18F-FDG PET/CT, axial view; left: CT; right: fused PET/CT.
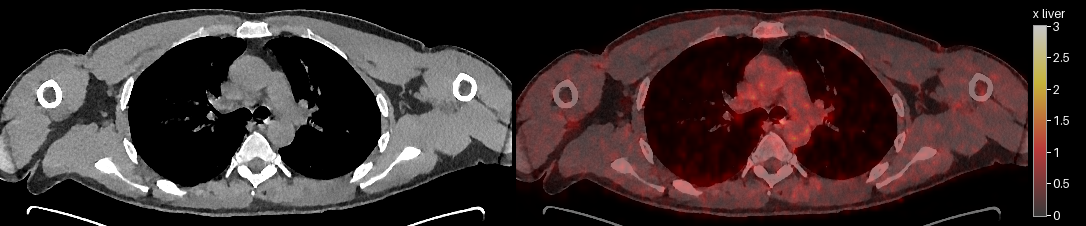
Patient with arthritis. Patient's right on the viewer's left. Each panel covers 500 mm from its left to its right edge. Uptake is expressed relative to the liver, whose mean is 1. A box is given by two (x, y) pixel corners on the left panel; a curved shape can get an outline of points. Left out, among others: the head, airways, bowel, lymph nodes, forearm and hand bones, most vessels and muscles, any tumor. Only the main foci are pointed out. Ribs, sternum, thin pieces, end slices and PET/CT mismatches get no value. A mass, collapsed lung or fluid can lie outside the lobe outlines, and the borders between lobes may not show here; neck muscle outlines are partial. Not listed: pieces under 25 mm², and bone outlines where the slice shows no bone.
Thoracic level.
The left lower lobe is at (279, 141)-(354, 180), mean uptake 0.3 times the liver's. Right lower lobe, outline (238, 125) (244, 125) (246, 131) (229, 163) (214, 177) (184, 186) (158, 174) (194, 158), mean uptake 0.3 times the liver's. Left upper lobe, (267, 36)-(381, 167), mean uptake 0.2 times the liver's. Right upper lobe (129, 36)-(244, 172): mean uptake 0.2 times the liver's. Aorta (230, 55)-(268, 89) and (267, 119)-(295, 146): mean uptake 0.8 times the liver's. Pulmonary artery, (268, 71)-(303, 122), mean uptake 0.7 times the liver's. Left deep back muscles (260, 177)-(297, 199): mean uptake 0.6 times the liver's. The right deep back muscles are at (217, 179)-(250, 201), mean uptake 0.5 times the liver's. Left humerus (453, 73)-(476, 101): mean uptake 0.5 times the liver's. The right humerus is at (37, 79)-(62, 108), mean uptake 0.3 times the liver's. The left scapula is at outline (407, 147) (418, 148) (420, 154) (409, 160) (398, 161) (384, 177) (367, 186) (361, 186) (362, 182) (381, 175). Right scapula: outline (103, 158) (111, 161) (115, 169) (127, 181) (145, 185) (146, 190) (127, 183) (117, 175) (100, 171) (95, 164). The sternum is at (237, 22)-(271, 37). The vertebrae (parts of two levels) are at (236, 133)-(274, 161) and (238, 165)-(251, 174) and (262, 165)-(274, 174) and (238, 170)-(275, 187), mean uptake 0.7 times the liver's. Right ribs at (174, 30)-(202, 46) and (121, 77)-(133, 109) and (123, 139)-(136, 163) and (227, 157)-(237, 174) and (157, 180)-(182, 195). The left ribs are at (303, 30)-(345, 58) and (377, 94)-(387, 115) and (378, 133)-(388, 150) and (274, 156)-(291, 176) and (351, 162)-(371, 181).